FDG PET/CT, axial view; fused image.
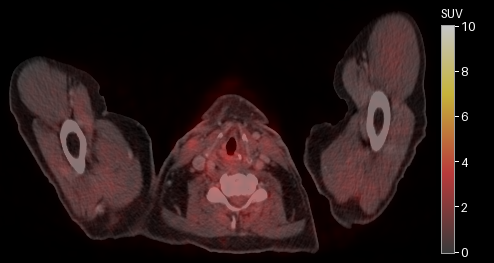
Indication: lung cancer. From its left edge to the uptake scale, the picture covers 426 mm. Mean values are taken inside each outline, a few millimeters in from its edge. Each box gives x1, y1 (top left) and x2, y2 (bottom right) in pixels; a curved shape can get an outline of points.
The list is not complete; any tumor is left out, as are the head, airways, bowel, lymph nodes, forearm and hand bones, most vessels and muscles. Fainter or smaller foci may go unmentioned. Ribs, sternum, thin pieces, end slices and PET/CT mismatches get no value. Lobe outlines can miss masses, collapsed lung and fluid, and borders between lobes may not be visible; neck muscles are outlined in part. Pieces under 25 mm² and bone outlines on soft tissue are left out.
Level of the middle cervical spine.
Anatomy and uptake:
Left deep back muscles (part): x1=247 y1=211 x2=262 y2=227
Right deep back muscles (part): x1=204 y1=211 x2=225 y2=228; SUVmean 1.3
Left humerus: x1=367 y1=90 x2=389 y2=151; SUVmean 0.5
Right humerus: x1=60 y1=119 x2=86 y2=174; SUVmean 0.5
Cervical vertebrae (parts of two levels): x1=223 y1=174 x2=254 y2=193 and x1=221 y1=178 x2=231 y2=194 and x1=249 y1=178 x2=257 y2=193 and x1=207 y1=188 x2=238 y2=210 and x1=244 y1=189 x2=265 y2=207 and x1=252 y1=194 x2=266 y2=201